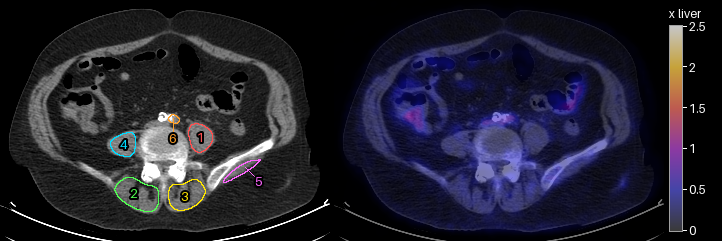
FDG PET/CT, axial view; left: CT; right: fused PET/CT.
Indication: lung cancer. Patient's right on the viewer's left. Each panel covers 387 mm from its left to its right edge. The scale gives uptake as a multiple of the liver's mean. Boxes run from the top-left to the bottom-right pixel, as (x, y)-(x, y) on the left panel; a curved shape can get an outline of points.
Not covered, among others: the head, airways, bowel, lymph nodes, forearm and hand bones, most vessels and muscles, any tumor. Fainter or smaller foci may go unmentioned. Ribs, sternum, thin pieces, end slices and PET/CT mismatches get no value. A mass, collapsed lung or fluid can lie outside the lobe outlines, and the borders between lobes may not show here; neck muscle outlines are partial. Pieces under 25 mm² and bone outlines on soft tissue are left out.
Lower abdomen, at the iliac crests.
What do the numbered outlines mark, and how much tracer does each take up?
1: left psoas muscle, about 0.2 x liver
2: right paraspinal muscles, about 0.3 x liver
3: left paraspinal muscles, about 0.3 x liver
4: right psoas muscle, about 0.3 x liver
5: left gluteus medius
6: left common iliac artery
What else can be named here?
Right common iliac artery: (158, 113)-(167, 121)
Left common iliac vein: (160, 123)-(168, 127)
Right common iliac vein: (147, 122)-(156, 127)
Left iliac bone: outline (269, 139) (273, 142) (268, 149) (237, 162) (213, 189) (208, 186) (208, 177) (215, 168)
Right iliac bone: (86, 167)-(94, 173)
Vertebrae (parts of two levels): (143, 131)-(152, 150) and outline (179, 150) (185, 150) (187, 158) (200, 163) (201, 167) (186, 167) (181, 180) (174, 171) (170, 171) (176, 163) (175, 160) (155, 158) (148, 162) (156, 169) (152, 169) (146, 179) (141, 177) (146, 157) (153, 154) (158, 158) and (149, 169)-(158, 178) and (170, 172)-(180, 181)